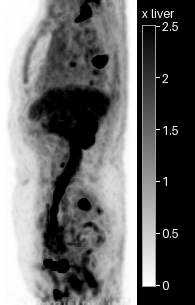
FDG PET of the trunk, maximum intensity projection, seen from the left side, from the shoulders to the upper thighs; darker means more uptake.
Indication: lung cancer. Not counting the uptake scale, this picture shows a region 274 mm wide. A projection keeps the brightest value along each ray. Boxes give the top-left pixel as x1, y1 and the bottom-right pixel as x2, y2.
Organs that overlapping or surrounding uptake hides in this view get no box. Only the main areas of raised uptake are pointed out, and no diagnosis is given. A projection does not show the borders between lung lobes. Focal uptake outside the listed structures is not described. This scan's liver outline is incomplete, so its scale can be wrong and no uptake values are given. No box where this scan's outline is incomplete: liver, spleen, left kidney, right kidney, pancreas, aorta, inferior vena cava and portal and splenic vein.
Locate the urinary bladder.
At x1=40 y1=242 x2=83 y2=285.
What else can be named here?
Heart: x1=33 y1=59 x2=85 y2=100